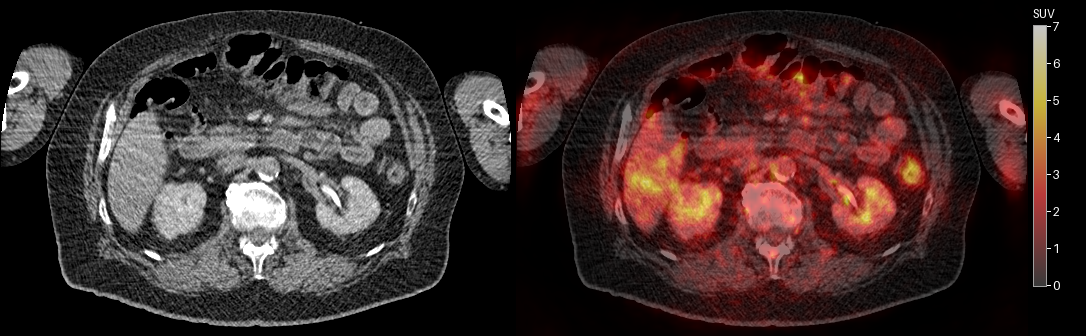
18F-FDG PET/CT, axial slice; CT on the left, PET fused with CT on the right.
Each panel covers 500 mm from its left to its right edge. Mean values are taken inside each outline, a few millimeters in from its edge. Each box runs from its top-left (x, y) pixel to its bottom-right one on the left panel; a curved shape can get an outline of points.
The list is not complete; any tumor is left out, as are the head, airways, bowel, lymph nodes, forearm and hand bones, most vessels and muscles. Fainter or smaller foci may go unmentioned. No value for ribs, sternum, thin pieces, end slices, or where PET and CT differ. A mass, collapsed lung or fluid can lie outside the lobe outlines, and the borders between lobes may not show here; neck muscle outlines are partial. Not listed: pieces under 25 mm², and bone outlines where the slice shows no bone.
The slice passes through the abdomen.
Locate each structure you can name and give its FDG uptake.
Structures:
- Left kidney: (315, 177) to (379, 233); SUVmean 3.1, above the liver
- Right kidney: (154, 181) to (205, 237); SUVmean 3.4, above the liver
- Liver: (107, 112) to (166, 231); SUVmean 2.4 outside the foci
- Pancreas: (209, 125) to (257, 153); SUVmean 1.5, below the liver
- Aorta: (255, 155) to (279, 177); SUVmean 2.5, similar to the liver
- Inferior vena cava: (218, 154) to (242, 164)
- Left deep back muscles: (266, 249) to (347, 290); SUVmean 0.9
- Right deep back muscles: (161, 249) to (248, 288); SUVmean 1.1
- Left psoas: (289, 203) to (294, 230)
- Right psoas: (220, 215) to (228, 233)
- Vertebrae (parts of two levels): (226, 183) to (285, 225) and (258, 220) to (267, 225) and (240, 237) to (245, 248) and (271, 237) to (277, 248) and (244, 243) to (273, 277); SUVmean 2.1
- Right ribs: (100, 114) to (113, 159) and (100, 198) to (108, 222) and (144, 251) to (159, 259)
- Left ribs: (408, 192) to (416, 213) and (368, 243) to (384, 254)
On PET there is increased uptake at (328, 195) to (333, 204), (344, 211) to (353, 222) and (351, 189) to (360, 199), in or next to the left kidney (brightest of these: peak SUV 5.5 in this picture). Increased uptake in or close to the right kidney lies at (154, 182) to (161, 192) and (164, 191) to (195, 218); highest among them: peak SUV 5.4 in this picture.
There is a focus of increased uptake over the liver (peak SUV 5.5 in this picture), at (115, 174) to (144, 192). There is a focus of increased uptake over the liver (peak SUV 4.7 in this picture), at (143, 159) to (149, 167).
Further areas of uptake in the abdomen or pelvis: (388, 160) to (401, 181) and (279, 74) to (287, 81); brightest of these: peak SUV 5.1 in this picture.